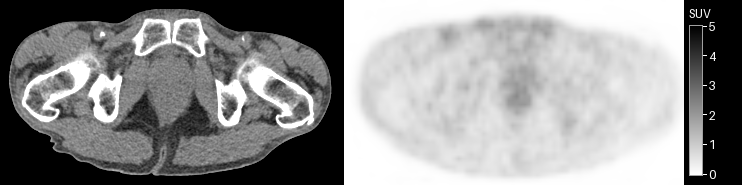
FDG PET/CT, axial view; CT on the left, PET in inverted gray scale on the right.
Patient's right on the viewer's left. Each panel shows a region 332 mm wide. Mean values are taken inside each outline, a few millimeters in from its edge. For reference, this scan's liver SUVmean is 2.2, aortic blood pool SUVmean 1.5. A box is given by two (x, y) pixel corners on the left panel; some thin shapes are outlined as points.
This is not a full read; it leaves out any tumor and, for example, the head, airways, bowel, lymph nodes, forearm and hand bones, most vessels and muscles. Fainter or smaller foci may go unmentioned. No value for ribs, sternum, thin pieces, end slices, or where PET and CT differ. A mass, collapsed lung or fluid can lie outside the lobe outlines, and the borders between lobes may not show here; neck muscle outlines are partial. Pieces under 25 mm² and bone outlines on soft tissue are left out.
Pelvic level.
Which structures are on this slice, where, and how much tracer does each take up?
On this slice:
Urinary bladder: (159, 47)-(177, 57)
Left femoral artery: (243, 34)-(250, 44)
Right femoral artery: (94, 28)-(104, 38)
Left gluteus maximus: (178, 125)-(281, 164); SUVmean 0.7
Right gluteus maximus: (51, 119)-(148, 161); SUVmean 0.7
Left iliopsoas: (260, 42)-(284, 69); SUVmean 0.7
Right iliopsoas: (63, 31)-(90, 50); SUVmean 0.8
Left ischium: (215, 80)-(245, 126); SUVmean 1.0
Left pubic bone: (172, 19)-(207, 56); SUVmean 1.4
Right ischium: (89, 74)-(120, 121); SUVmean 0.8
Right pubic bone: (132, 19)-(170, 55); SUVmean 1.4
Left femur: (235, 57)-(313, 128); SUVmean 0.5
Right femur: (22, 52)-(100, 121); SUVmean 0.6